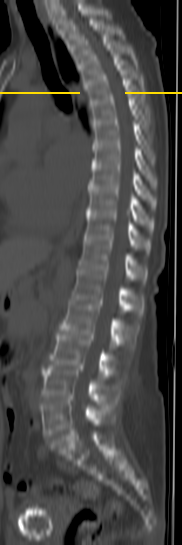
The yellow line on this side view shows where the following axial slice lies.
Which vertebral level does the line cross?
Level: T5.
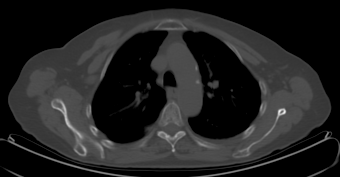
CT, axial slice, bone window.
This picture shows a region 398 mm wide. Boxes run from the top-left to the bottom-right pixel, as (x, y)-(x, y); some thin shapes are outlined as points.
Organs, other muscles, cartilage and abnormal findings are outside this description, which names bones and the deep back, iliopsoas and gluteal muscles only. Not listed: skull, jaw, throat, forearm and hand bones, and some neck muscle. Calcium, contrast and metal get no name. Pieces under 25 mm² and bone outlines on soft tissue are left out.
On this slice:
- T5 vertebra: (159, 102)-(182, 126) and (157, 132)-(185, 150)
- Left 2nd rib: (227, 43)-(242, 60)
- Left 3rd rib: (260, 81)-(265, 94)
- Left 4th rib: (259, 102)-(265, 115)
- Left 5th rib: (242, 125)-(254, 138)
- Left 6th rib: (197, 141)-(215, 147)
- Right 2nd rib: (100, 55)-(111, 79)
- Right 3rd rib: (86, 105)-(90, 117)
- Right 4th rib: (90, 126)-(98, 135)
- Right 5th rib: (103, 140)-(114, 148)
- Sternum: (157, 19)-(185, 30)
- Left scapula: outline (280, 108) (285, 109) (284, 114) (277, 119) (273, 128) (250, 148) (249, 153) (247, 155) (234, 155) (238, 150) (247, 147) (261, 138) (271, 128)
- Right scapula: outline (55, 98) (63, 101) (69, 119) (78, 129) (100, 142) (103, 156) (88, 140) (84, 142) (87, 149) (84, 155) (75, 150) (75, 138) (66, 126) (63, 114) (51, 105)
- Left deep back muscles: (177, 139)-(197, 153)
- Right deep back muscles: (147, 139)-(168, 153)